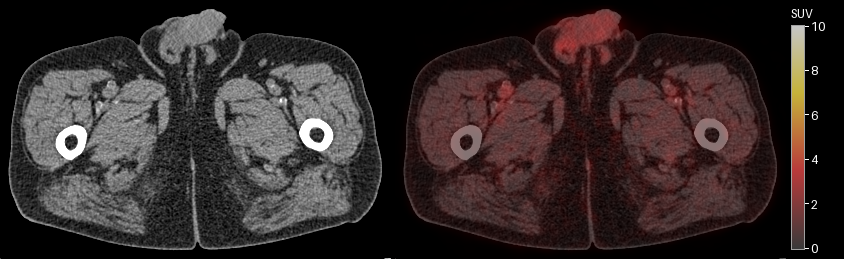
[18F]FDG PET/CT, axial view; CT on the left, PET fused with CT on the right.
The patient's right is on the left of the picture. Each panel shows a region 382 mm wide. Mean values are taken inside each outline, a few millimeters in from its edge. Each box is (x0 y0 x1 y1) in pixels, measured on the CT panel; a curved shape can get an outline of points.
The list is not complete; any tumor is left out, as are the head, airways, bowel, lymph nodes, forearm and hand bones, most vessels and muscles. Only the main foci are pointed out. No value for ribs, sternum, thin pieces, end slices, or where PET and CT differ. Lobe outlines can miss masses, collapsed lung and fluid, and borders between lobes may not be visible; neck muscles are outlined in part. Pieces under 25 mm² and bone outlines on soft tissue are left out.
Upper thighs.
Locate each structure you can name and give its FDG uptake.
Left gluteus maximus, (251 166 343 224), mean SUV 0.8. Right gluteus maximus (46 177 138 229): mean SUV 0.7. Left femur, (299 118 332 150), mean SUV 0.6. The right femur is at (56 125 86 159), mean SUV 0.7.